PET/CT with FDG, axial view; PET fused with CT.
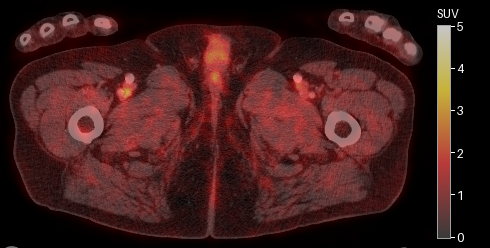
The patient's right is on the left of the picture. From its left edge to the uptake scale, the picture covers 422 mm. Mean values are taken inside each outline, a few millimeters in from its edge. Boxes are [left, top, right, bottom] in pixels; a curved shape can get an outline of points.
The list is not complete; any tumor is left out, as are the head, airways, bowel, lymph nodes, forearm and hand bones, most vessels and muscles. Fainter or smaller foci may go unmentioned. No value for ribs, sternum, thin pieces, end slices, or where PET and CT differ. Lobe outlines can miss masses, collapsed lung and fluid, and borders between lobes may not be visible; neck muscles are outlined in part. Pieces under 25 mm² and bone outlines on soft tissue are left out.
Level of the upper thighs, below the pelvic bones.
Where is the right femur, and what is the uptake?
At [68, 106, 103, 143]; SUVmean 0.9.
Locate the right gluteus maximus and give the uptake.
At [68, 161, 165, 219]; SUVmean 0.7.
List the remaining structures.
Left gluteus maximus: [258, 160, 364, 217]; SUVmean 0.7
Left femur: [325, 111, 360, 146]; SUVmean 0.7